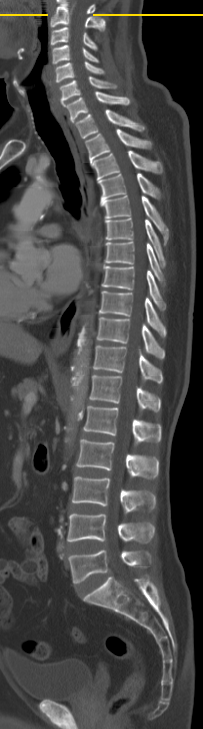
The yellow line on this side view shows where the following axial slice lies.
The line runs through the body of C2.
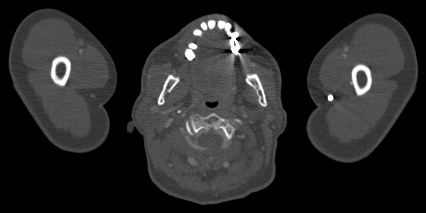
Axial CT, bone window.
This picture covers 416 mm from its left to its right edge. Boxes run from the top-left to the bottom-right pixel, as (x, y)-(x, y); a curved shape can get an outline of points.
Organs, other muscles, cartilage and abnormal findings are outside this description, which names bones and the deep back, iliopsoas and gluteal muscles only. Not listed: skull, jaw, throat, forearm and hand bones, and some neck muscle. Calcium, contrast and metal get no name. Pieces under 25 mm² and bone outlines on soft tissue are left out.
Labeled structures:
Part of C1: (185, 122)-(190, 133)
C2 vertebra: (190, 113)-(242, 139)
Left humerus: (351, 63)-(372, 96)
Right humerus: (50, 55)-(70, 87)